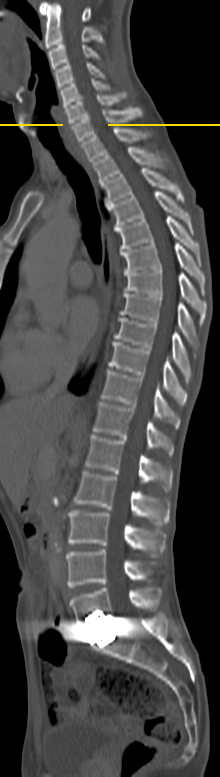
The yellow line on this side view shows where the following axial slice lies.
The slice is at C7.
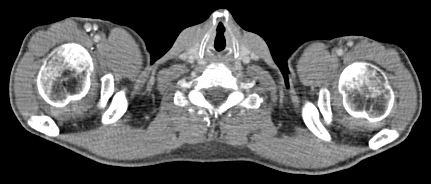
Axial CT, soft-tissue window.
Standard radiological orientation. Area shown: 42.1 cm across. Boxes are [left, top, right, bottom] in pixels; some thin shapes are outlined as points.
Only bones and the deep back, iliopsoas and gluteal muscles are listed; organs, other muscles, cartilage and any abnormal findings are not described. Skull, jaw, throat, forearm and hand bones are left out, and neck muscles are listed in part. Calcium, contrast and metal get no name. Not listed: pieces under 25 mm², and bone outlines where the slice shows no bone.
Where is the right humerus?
At [37, 43, 92, 106].
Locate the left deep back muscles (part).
At [222, 112, 250, 141].
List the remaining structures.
Left scapula: [369, 129, 397, 148] and [318, 90, 331, 125]
Right deep back muscles (part): [176, 112, 206, 138]
Right scapula: [29, 115, 58, 135] and [99, 75, 113, 111]
Left clavicle: [303, 103, 331, 141]
Left humerus: [339, 62, 393, 121]
Part of T1: [242, 93, 261, 108] and [174, 93, 186, 105]
C7 vertebra: [196, 70, 236, 89] and outline 191,92 202,96 214,109 218,109 231,93 239,92 242,97 235,105 231,105 216,117 206,106 191,101 and [240, 81, 253, 88] and [177, 79, 192, 88]
Right clavicle: [101, 92, 125, 124]